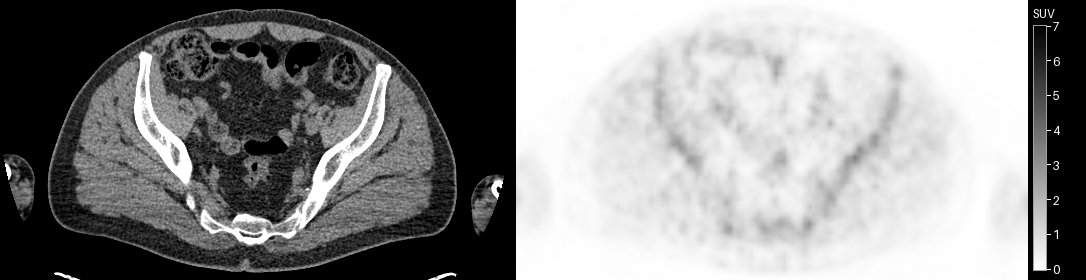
FDG PET/CT, axial slice; CT on the left, PET in inverted gray scale on the right.
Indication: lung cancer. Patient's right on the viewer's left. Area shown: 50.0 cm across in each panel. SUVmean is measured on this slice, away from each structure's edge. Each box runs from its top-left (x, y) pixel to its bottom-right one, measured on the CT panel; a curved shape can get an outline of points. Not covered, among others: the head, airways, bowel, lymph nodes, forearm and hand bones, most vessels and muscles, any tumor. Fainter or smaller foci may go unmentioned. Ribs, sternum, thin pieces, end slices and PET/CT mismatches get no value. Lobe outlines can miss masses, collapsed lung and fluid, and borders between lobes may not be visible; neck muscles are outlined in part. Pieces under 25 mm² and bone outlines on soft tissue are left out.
Pelvic level.
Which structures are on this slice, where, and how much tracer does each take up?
[{"structure": "left external iliac artery", "location": "(309, 102) to (317, 112)"}, {"structure": "right external iliac artery", "location": "(192, 96) to (202, 104)"}, {"structure": "left external iliac vein", "location": "(306, 116) to (317, 134)"}, {"structure": "right external iliac vein", "location": "(197, 101) to (207, 115)"}, {"structure": "left gluteus maximus", "location": "(295, 179) to (428, 248)", "uptake": "mean SUV 0.7"}, {"structure": "right gluteus maximus", "location": "(75, 153) to (207, 245)", "uptake": "mean SUV 0.7"}, {"structure": "left gluteus medius", "location": "outline (406, 95) (413, 99) (424, 121) (430, 149) (427, 164) (414, 171) (375, 178) (345, 191) (343, 185) (361, 165) (397, 140) (405, 123) (403, 104)", "uptake": "mean SUV 0.9"}, {"structure": "right gluteus medius", "location": "outline (118, 72) (122, 72) (122, 80) (113, 95) (114, 128) (137, 161) (150, 165) (163, 177) (152, 174) (140, 164) (106, 160) (84, 148) (83, 125) (87, 110) (98, 90)", "uptake": "mean SUV 0.8"}, {"structure": "left gluteus minimus", "location": "outline (389, 79) (394, 79) (405, 92) (396, 132) (373, 157) (351, 166) (352, 159) (364, 152) (383, 128)", "uptake": "mean SUV 0.8"}, {"structure": "right gluteus minimus", "location": "outline (131, 65) (134, 67) (131, 115) (140, 134) (157, 153) (157, 158) (137, 148) (126, 137) (118, 121) (117, 89)", "uptake": "mean SUV 0.9"}, {"structure": "left iliopsoas muscle", "location": "(314, 73) to (376, 143)", "uptake": "mean SUV 0.8"}, {"structure": "right iliopsoas muscle", "location": "(151, 69) to (194, 134)", "uptake": "mean SUV 0.9"}, {"structure": "left iliac bone", "location": "outline (378, 64) (390, 67) (379, 131) (367, 148) (348, 162) (313, 217) (303, 225) (301, 215) (314, 184) (315, 170) (324, 153) (347, 138) (360, 124) (374, 89)", "uptake": "mean SUV 2.0"}, {"structure": "right iliac bone", "location": "outline (143, 52) (151, 56) (148, 70) (151, 108) (182, 142) (190, 159) (187, 183) (167, 166) (141, 134) (135, 121) (135, 92) (140, 53) and (188, 196) to (193, 205)", "uptake": "mean SUV 1.9"}, {"structure": "sacrum", "location": "(200, 209) to (302, 243)", "uptake": "mean SUV 1.7"}]